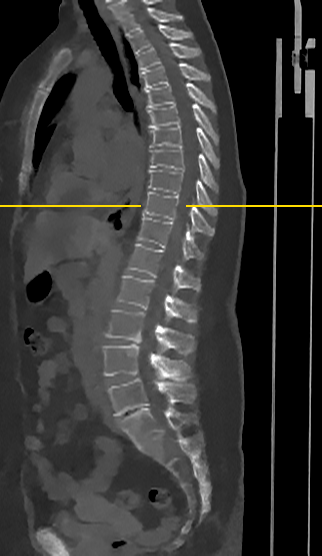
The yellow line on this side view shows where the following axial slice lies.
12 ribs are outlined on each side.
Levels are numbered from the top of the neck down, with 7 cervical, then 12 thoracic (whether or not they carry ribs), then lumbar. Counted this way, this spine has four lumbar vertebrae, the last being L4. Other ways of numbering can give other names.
The line crosses the T10 vertebral body.
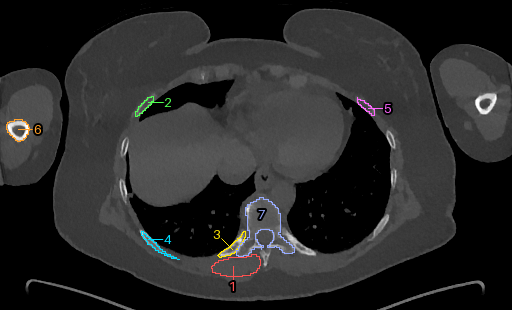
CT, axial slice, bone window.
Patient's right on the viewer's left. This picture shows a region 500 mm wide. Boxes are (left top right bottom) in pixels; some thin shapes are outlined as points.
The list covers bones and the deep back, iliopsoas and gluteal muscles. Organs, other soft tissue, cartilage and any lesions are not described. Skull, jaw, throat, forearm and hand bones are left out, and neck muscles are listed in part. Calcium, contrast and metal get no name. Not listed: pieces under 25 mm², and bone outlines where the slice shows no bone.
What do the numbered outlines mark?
1: right deep back muscles
2: right 6th rib
3: right 10th rib
4: right 9th rib
5: left 6th rib
6: right humerus
7: T10 vertebra
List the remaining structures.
Part of T9: (262 253 268 267)
Left 7th rib: (386 131 394 148)
Left 8th rib: (391 169 396 190)
Left 9th rib: (366 216 388 242)
Left 10th rib: (282 229 317 255)
Right 7th rib: (121 137 128 158)
Right 8th rib: (120 180 126 204)
Left humerus: (476 92 498 114)
Left deep back muscles: (271 251 325 273)